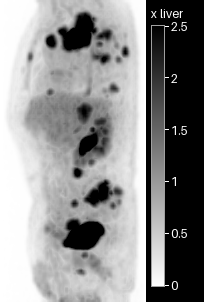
MIP of an FDG PET scan, seen from the left side, shoulders to thighs, in inverted gray scale.
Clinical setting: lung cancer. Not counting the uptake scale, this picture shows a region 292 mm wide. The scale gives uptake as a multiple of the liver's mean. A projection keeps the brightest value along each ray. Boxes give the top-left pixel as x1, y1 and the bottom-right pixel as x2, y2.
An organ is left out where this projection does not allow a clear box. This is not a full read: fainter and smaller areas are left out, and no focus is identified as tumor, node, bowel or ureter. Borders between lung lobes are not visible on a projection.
[{"structure": "liver", "location": "x1=22 y1=87 x2=112 y2=160", "uptake": "projected value about 1.1 x the liver's mean"}, {"structure": "urinary bladder", "location": "x1=54 y1=219 x2=105 y2=250", "uptake": "peak above 2.5 times the liver's mean, the top of the scale"}, {"structure": "kidney region", "location": "x1=65 y1=109 x2=114 y2=172", "uptake": "peak above 2.5 times the liver's mean, the top of the scale"}]
An area of increased uptake lies at the level of the chest, covering x1=56 y1=11 x2=95 y2=52; peak above 2.5 times the liver's mean, the top of the scale. There is a focus of increased uptake at the level of the chest (peak above 2.5 times the liver's mean, the top of the scale), at x1=45 y1=34 x2=57 y2=47. Focal uptake at the level of the pelvis, at x1=73 y1=167 x2=81 y2=177: peak above 2.5 times the liver's mean, the top of the scale. Focal uptake at the level of the pelvis, at x1=84 y1=189 x2=99 y2=205: peak above 2.5 times the liver's mean, the top of the scale. There is a focus of increased uptake at the level of the pelvis (peak above 2.5 times the liver's mean, the top of the scale), at x1=97 y1=181 x2=109 y2=202. There is a focus of increased uptake at the level of the pelvis (peak above 2.5 times the liver's mean, the top of the scale), at x1=66 y1=219 x2=80 y2=230.